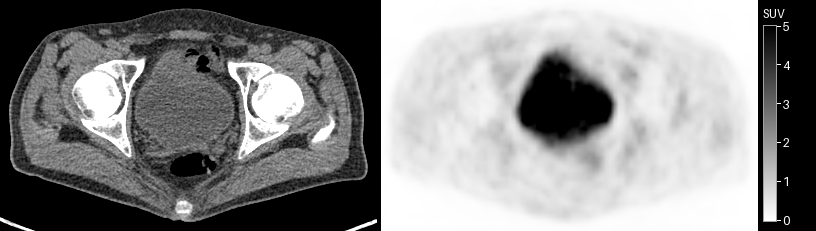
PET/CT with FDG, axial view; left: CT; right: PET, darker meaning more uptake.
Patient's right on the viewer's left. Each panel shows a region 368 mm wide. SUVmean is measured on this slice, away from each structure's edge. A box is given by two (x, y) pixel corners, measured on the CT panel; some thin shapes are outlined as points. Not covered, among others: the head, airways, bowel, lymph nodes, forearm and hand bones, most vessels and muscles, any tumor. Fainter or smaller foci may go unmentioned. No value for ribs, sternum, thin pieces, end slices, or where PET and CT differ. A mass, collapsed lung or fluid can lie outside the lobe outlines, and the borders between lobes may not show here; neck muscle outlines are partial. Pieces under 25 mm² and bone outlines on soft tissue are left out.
Pelvic level.
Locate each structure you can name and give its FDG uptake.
[{"structure": "urinary bladder", "location": "(135, 50)-(233, 139)", "uptake": "peak above SUV 5, the top of the scale"}, {"structure": "left external iliac or femoral artery", "location": "(260, 44)-(270, 53)"}, {"structure": "right external iliac or femoral artery", "location": "(107, 39)-(116, 47)"}, {"structure": "left external iliac or femoral vein", "location": "(247, 47)-(259, 58)"}, {"structure": "right external iliac or femoral vein", "location": "(117, 44)-(129, 53)"}, {"structure": "left gluteus maximus", "location": "outline (333, 144) (343, 145) (344, 156) (332, 169) (288, 176) (215, 203) (205, 196) (205, 191) (226, 181) (251, 162) (287, 151)", "uptake": "SUVmean 0.6"}, {"structure": "right gluteus maximus", "location": "outline (30, 133) (59, 144) (86, 145) (112, 157) (152, 188) (158, 194) (158, 203) (151, 203) (84, 173) (36, 163) (25, 146)", "uptake": "SUVmean 0.6"}, {"structure": "right gluteus medius", "location": "(25, 80)-(46, 129)", "uptake": "SUVmean 0.7"}, {"structure": "right gluteus minimus", "location": "(42, 91)-(59, 119)"}, {"structure": "left iliopsoas", "location": "(267, 47)-(306, 69)", "uptake": "SUVmean 0.6"}, {"structure": "right iliopsoas", "location": "(70, 37)-(110, 61)", "uptake": "SUVmean 0.7"}, {"structure": "left hip bone around the acetabulum", "location": "outline (228, 62) (255, 62) (270, 68) (263, 81) (250, 84) (249, 92) (255, 96) (262, 116) (287, 127) (280, 135) (259, 144) (241, 158) (239, 150) (245, 135) (244, 96) (228, 70)", "uptake": "SUVmean 1.1"}, {"structure": "right hip bone around the acetabulum", "location": "(83, 59)-(144, 155)", "uptake": "SUVmean 1.0"}, {"structure": "coccyx or lowest sacrum", "location": "(180, 201)-(186, 212)"}, {"structure": "left femur", "location": "(251, 72)-(305, 123) and (312, 115)-(334, 144)", "uptake": "SUVmean 0.5"}, {"structure": "right femur", "location": "(72, 70)-(121, 120)", "uptake": "SUVmean 0.4"}]